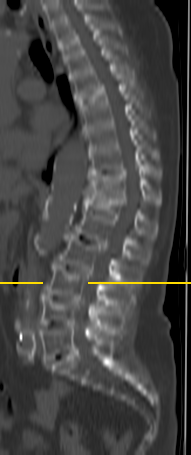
The yellow line on this side view shows where the following axial slice lies.
The slice is at L3.
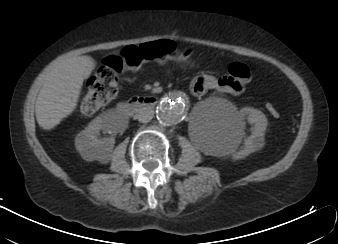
Transverse CT slice, soft-tissue window.
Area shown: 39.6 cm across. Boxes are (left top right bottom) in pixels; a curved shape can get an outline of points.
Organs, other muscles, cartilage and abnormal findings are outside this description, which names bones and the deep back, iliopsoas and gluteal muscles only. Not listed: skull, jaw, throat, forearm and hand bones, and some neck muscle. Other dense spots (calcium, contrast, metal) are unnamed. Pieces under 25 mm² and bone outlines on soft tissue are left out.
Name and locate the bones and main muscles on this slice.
[{"structure": "part of L2", "location": "(139 177 156 207) and (155 176 162 185)"}, {"structure": "L3 vertebra", "location": "(130 130 176 185)"}, {"structure": "left deep back muscles", "location": "(158 175 211 211)"}, {"structure": "right deep back muscles", "location": "(93 182 145 211)"}, {"structure": "left psoas", "location": "(177 139 199 168)"}, {"structure": "right psoas", "location": "(111 141 128 173)"}]